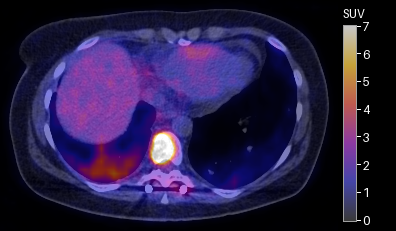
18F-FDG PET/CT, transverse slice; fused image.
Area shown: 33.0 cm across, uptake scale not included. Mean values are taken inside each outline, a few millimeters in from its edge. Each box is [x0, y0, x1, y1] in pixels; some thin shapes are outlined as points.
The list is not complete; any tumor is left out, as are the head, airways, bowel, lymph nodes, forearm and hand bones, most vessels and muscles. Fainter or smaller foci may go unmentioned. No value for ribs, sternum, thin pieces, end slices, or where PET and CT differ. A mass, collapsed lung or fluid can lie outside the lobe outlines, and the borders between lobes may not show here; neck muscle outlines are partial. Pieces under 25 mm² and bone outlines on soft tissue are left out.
Level of the lung bases and upper abdomen.
| Structure | Location | Uptake |
|---|---|---|
| liver | [56, 43, 139, 142] | SUVmean 2.5 |
| left lower lobe | [189, 74, 296, 187] | SUVmean 0.5, well below the liver |
| right lower lobe | [105, 101, 154, 163] and outline 52,97 55,119 60,128 79,143 95,144 95,156 87,165 80,164 77,168 82,174 67,162 53,139 50,130 | SUVmean 1.3, below the liver |
| left upper lobe | [261, 43, 291, 77] | - |
| myocardium | [195, 55, 254, 103] | SUVmean 1.7, below the liver |
| right atrium | [153, 83, 163, 90] | - |
| left ventricle | [232, 60, 248, 76] | - |
| right ventricle | [160, 44, 231, 96] | SUVmean 2.1, below the liver |
| aorta | [172, 115, 192, 136] | SUVmean 1.1, below the liver |
| inferior vena cava | [143, 87, 165, 106] | SUVmean 2.0, below the liver |
| left deep back muscles | [170, 191, 212, 203] | - |
| right deep back muscles | [120, 188, 159, 202] | SUVmean 1.1 |
| vertebrae (parts of two levels) | [152, 132, 182, 165] and [138, 171, 192, 187] and [163, 194, 166, 202] | no mean, as the focus overlaps it |
| right ribs | [76, 38, 97, 50] and [53, 63, 63, 77] and [46, 91, 51, 108] and [44, 124, 54, 148] and [87, 183, 120, 191] | - |
| left ribs | [269, 38, 285, 51] and [293, 71, 300, 86] and [297, 103, 300, 120] and [273, 146, 289, 168] and [212, 189, 239, 196] | - |
Focal uptake at the edge of the spine, at [149, 132, 175, 164]: peak above SUV 7, the top of the scale. There is a focus of increased uptake in the right lung field, in or next to the right lower lobe (peak SUV 4.9 in this picture), at [80, 154, 135, 180].